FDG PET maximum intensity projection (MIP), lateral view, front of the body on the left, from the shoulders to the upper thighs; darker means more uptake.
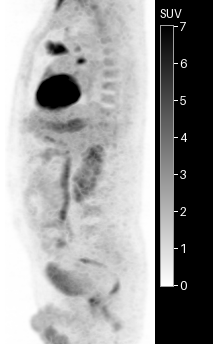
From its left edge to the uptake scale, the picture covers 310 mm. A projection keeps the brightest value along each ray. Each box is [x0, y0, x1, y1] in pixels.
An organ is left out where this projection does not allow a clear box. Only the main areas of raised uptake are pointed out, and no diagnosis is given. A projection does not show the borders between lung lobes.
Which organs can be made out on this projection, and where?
Visible uptake, head to foot:
- Heart: [31, 64, 92, 113]; peak above SUV 7, the top of the scale
- Urinary bladder: [46, 268, 95, 303]; peak SUV 5.1 in this picture
- Kidney region: [69, 135, 105, 205]; peak SUV 5.3 in this picture
A focus of increased uptake lies at the level of the chest, at [45, 40, 69, 56]; peak above SUV 7, the top of the scale. A focus of increased uptake lies at the level of the chest, at [73, 55, 87, 65]; peak above SUV 7, the top of the scale. Focal uptake at the level of the lower neck, at [55, 0, 65, 11]: peak SUV 5.7 in this picture. A focus of increased uptake lies at the level of the lower neck, at [77, 0, 84, 8]; peak SUV 3.9 in this picture. Focal uptake at the level of the lower neck, at [88, 2, 98, 11]: peak SUV 3.8 in this picture. There is a focus of increased uptake at the level of the chest (peak SUV 3.7 in this picture), at [73, 45, 80, 52].
Further areas of uptake project over the abdomen or pelvis at [60, 164, 69, 187] and [60, 209, 66, 220]; brightest of these: peak SUV 5.0 in this picture.